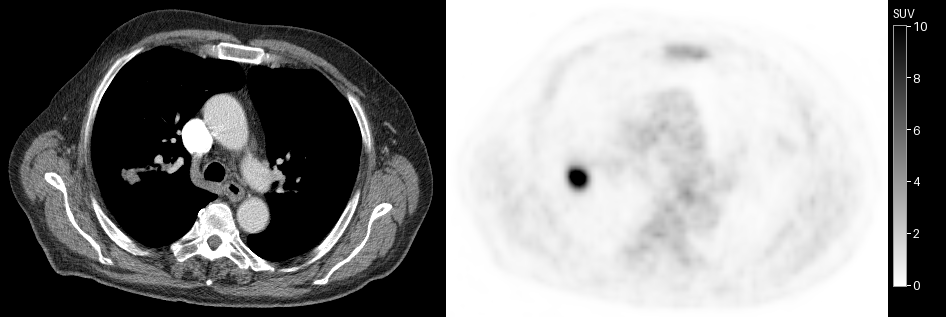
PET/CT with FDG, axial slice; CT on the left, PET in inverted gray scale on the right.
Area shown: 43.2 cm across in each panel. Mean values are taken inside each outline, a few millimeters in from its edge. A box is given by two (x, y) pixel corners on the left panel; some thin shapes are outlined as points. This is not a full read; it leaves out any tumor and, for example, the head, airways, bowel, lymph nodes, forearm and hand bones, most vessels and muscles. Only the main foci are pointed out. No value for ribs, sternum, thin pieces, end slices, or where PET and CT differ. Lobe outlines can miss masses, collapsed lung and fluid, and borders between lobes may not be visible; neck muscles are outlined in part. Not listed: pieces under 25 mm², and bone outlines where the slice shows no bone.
The slice passes through the chest.
Left lower lobe, (248, 210)-(327, 260), SUVmean 0.5. Right lower lobe, (121, 200)-(209, 246), SUVmean 0.5. The left upper lobe is at (248, 67)-(360, 230), SUVmean 0.4. Right upper lobe (91, 47)-(243, 223): SUVmean 0.5. The aorta is at (204, 94)-(247, 149) and (236, 197)-(269, 232), SUVmean 1.8. Pulmonary artery: (244, 160)-(267, 186). Left deep back muscles, (214, 261)-(250, 284), SUVmean 0.9. Right deep back muscles (170, 257)-(206, 280): SUVmean 1.1. Left scapula at outline (382, 203) (387, 203) (391, 207) (373, 220) (362, 247) (336, 268) (326, 282) (317, 283) (316, 281) (325, 277) (362, 242) (373, 210). Right scapula: outline (46, 173) (54, 173) (60, 177) (76, 224) (97, 244) (101, 254) (110, 262) (101, 261) (96, 249) (73, 225) (67, 214) (63, 193) (46, 180). Sternum at (218, 43)-(263, 63). Vertebrae (parts of two levels), (210, 204)-(235, 230) and outline (202, 214) (214, 230) (229, 234) (230, 246) (243, 257) (247, 267) (239, 267) (226, 255) (210, 258) (194, 253) (184, 260) (176, 258) (174, 253) (182, 245) (199, 238), SUVmean 2.2. The right ribs are at outline (137, 50) (140, 50) (116, 71) (104, 90) (93, 118) (87, 125) (89, 130) (85, 143) (88, 116) (97, 90) (117, 60) and outline (94, 202) (107, 220) (134, 247) (147, 253) (139, 255) (119, 246) (97, 218) and (171, 223)-(197, 252). Left ribs: outline (348, 94) (355, 100) (363, 113) (369, 134) (369, 147) (362, 139) (361, 127) (355, 111) (351, 107) and outline (358, 194) (349, 221) (337, 240) (323, 255) (307, 264) and outline (235, 232) (241, 242) (257, 257) (271, 265) (273, 270) (253, 268) (234, 245) and (281, 267)-(300, 270).
A focus of increased uptake lies in the right lung field, in or next to the right upper lobe, at (120, 165)-(143, 190); peak above SUV 10, the top of the scale. Focal uptake in the chest, left of the midline, next to the aorta, at (238, 190)-(243, 196): peak SUV 4.2 in this picture.